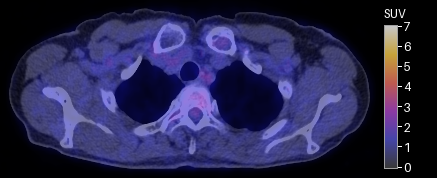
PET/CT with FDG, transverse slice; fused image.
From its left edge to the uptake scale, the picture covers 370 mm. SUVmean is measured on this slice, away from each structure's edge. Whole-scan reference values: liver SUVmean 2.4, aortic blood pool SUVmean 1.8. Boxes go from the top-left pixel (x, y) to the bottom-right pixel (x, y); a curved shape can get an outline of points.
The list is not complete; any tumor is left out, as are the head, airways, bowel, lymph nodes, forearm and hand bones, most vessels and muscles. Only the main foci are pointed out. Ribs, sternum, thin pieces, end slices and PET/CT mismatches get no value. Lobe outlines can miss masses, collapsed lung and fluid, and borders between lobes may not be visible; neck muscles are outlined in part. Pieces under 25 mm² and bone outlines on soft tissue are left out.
The slice passes through the thoracic inlet.
Upper lobe of the left lung, (211, 62) to (281, 129), mean SUV 0.6, well below the liver. Upper lobe of the right lung (117, 62) to (182, 123): mean SUV 0.6, well below the liver. Left paraspinal muscles, (198, 128) to (227, 150), mean SUV 1.0. The right paraspinal muscles are at (158, 128) to (188, 149), mean SUV 1.0. The left clavicle is at (206, 28) to (236, 54), mean SUV 1.5. The right clavicle is at (152, 25) to (184, 53), mean SUV 1.3. The left scapula is at outline (325, 94) (339, 94) (340, 98) (322, 108) (311, 131) (317, 150) (308, 152) (307, 141) (301, 134) (277, 142) (268, 149) (273, 141) (291, 135) (307, 124). Right scapula, outline (48, 86) (62, 87) (82, 115) (105, 126) (110, 133) (95, 124) (81, 121) (73, 129) (71, 146) (63, 146) (60, 142) (64, 135) (63, 108) (56, 99) (45, 95) (43, 89), mean SUV 1.0. The vertebrae (parts of two levels) are at (177, 87) to (193, 103) and outline (194, 88) (202, 88) (207, 93) (210, 113) (224, 124) (227, 130) (224, 133) (208, 124) (191, 127) (185, 123) (163, 132) (166, 122) (180, 113) (181, 105) and (189, 139) to (194, 152), mean SUV 1.5. The right ribs are at (121, 57) to (140, 79) and (103, 91) to (116, 112) and outline (175, 100) (178, 103) (177, 110) (160, 129) (151, 133) (135, 132) (141, 125) (160, 119). The left ribs are at (243, 57) to (260, 73) and (278, 80) to (291, 98) and (212, 102) to (217, 112) and (263, 121) to (285, 138).